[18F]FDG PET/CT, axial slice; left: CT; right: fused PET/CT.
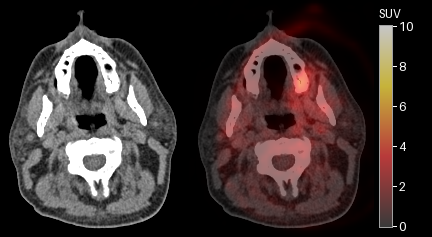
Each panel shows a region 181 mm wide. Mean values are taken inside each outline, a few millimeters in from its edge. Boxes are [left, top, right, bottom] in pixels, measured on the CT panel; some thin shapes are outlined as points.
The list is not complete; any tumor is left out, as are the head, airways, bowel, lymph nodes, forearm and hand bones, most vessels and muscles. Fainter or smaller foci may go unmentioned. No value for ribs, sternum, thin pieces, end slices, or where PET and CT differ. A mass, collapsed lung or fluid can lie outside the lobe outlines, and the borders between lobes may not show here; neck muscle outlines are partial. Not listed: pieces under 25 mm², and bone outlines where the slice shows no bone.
Level of the upper cervical spine.
Anatomy and uptake:
- Cervical vertebra: [67, 138, 121, 195]; SUVmean 1.8
A focus of increased uptake lies at the level of the upper neck, over 4 cm in front of the spine, at [101, 67, 125, 110]; peak SUV 4.7 in this picture. There is a focus of increased uptake at the level of the upper neck, left of the midline, in front of the spine (peak SUV 3.1 in this picture), at [127, 104, 138, 114].